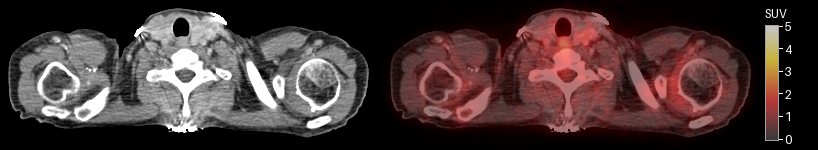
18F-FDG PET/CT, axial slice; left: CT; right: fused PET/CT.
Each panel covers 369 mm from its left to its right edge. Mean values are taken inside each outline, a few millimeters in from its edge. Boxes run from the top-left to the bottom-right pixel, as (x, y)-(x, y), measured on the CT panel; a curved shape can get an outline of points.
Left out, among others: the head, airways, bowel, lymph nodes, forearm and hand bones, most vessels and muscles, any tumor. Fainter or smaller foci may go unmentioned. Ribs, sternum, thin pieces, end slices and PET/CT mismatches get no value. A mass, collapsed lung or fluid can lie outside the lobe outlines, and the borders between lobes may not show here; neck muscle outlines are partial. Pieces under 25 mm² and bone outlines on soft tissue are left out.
Level of the thoracic inlet.
The left lobe of the thyroid is at (189, 20)-(203, 44). Right lobe of the thyroid: (162, 23)-(172, 40). Left paraspinal muscles (191, 87)-(214, 111): mean SUV 0.8. Right paraspinal muscles, (152, 84)-(179, 109), mean SUV 0.9. Left clavicle outline (247, 61) (251, 62) (270, 95) (279, 103) (279, 107) (271, 107) (261, 99) (249, 75): mean SUV 1.1. Right clavicle (75, 88)-(109, 119): mean SUV 1.1. Left humerus (295, 59)-(339, 110): mean SUV 0.6. Right humerus, (38, 61)-(79, 104), mean SUV 0.7. Left scapula at (274, 77)-(284, 102) and (308, 116)-(329, 128). The right scapula is at (43, 103)-(69, 118). Vertebrae (parts of two levels), (172, 49)-(197, 66) and outline (197, 63) (201, 69) (214, 73) (217, 80) (204, 80) (191, 89) (186, 97) (188, 114) (183, 114) (181, 90) (170, 80) (152, 82) (147, 79) (147, 73) (179, 66) (173, 69) (174, 76) (186, 84) (197, 74) (189, 66), mean SUV 1.3. The left rib is at (212, 67)-(230, 79).